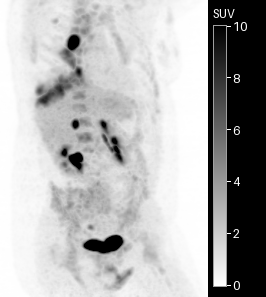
MIP of an FDG PET scan, right anterior oblique view, rotated 45°, shoulders to thighs, in inverted gray scale.
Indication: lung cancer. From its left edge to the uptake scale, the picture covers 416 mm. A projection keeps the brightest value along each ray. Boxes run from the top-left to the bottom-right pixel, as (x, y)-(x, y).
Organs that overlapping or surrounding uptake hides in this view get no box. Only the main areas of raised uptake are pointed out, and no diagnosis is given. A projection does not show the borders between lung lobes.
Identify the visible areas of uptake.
Visible uptake, head to foot:
- Left kidney: (89, 115)-(134, 168); peak above SUV 10, the top of the scale
- Right kidney: (48, 139)-(92, 182); peak above SUV 10, the top of the scale
- Urinary bladder: (81, 230)-(131, 257); peak above SUV 10, the top of the scale
An area of increased uptake lies in the chest, right of the midline, covering (64, 13)-(92, 56); peak above SUV 10, the top of the scale. A focus of increased uptake lies over the right adrenal gland, at (70, 118)-(80, 130); peak above SUV 10, the top of the scale. Increased uptake in the chest covers (34, 65)-(89, 107) (peak SUV 9.8 in this picture). A focus of increased uptake lies in the chest, right of the midline, at (57, 47)-(76, 69); peak SUV 7.2 in this picture. A focus of increased uptake lies in the region below the hip bones, left of the midline, at (115, 269)-(132, 284); peak SUV 5.6 in this picture.
Further areas of uptake project over the abdomen or pelvis at (106, 266)-(116, 272) and (87, 224)-(93, 230); brightest of these: peak SUV 5.8 in this picture.